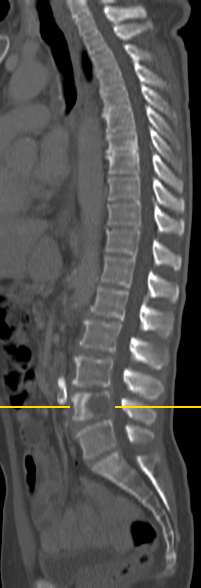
The yellow line on this side view shows where the following axial slice lies.
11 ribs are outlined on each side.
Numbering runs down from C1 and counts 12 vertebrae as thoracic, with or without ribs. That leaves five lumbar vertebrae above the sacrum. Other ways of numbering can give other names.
The slice is at L4.
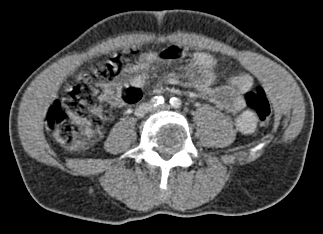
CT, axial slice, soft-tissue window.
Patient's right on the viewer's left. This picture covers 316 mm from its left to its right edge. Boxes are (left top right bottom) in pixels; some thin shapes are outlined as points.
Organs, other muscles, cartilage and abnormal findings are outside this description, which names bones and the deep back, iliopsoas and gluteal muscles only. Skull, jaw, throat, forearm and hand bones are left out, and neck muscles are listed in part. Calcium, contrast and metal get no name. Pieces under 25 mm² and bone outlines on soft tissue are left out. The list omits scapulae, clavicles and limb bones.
L4: (122 113 196 189). Left pelvic bone at (251 142 265 153). The left paraspinal muscles are at (170 161 227 207). Right paraspinal muscles at (102 163 160 207). The left psoas muscle is at (193 106 232 145). The right psoas muscle is at (105 117 135 151).